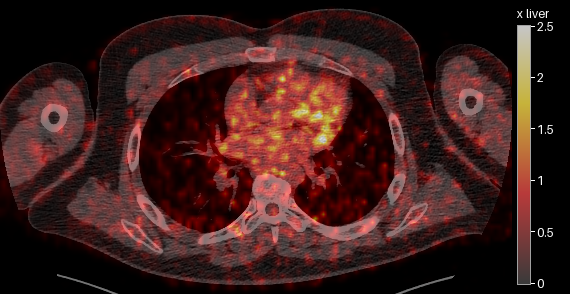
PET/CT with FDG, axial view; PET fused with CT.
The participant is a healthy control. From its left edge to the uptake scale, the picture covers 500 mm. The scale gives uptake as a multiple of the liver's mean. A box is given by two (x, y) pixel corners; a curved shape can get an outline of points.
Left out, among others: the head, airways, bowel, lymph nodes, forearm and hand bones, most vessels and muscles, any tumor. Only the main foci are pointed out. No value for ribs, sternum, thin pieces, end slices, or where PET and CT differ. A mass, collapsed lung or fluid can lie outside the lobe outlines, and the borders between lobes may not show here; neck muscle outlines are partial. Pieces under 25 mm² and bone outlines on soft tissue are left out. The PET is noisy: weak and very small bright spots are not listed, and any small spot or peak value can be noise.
The slice passes through the chest.
| Structure | Location | Uptake |
|---|---|---|
| left lower lobe | (295, 172)-(380, 225) | mean uptake 0.4 times the liver's |
| right lower lobe | (150, 169)-(251, 231) | mean uptake 0.3 times the liver's |
| right middle lobe | (140, 68)-(244, 185) | mean uptake 0.2 times the liver's |
| left upper lobe | (313, 78)-(393, 197) | mean uptake 0.3 times the liver's |
| right upper lobe | (146, 184)-(155, 194) | - |
| myocardium | (294, 82)-(348, 132) | mean uptake 1.5 times the liver's |
| left atrium | (243, 129)-(310, 165) | mean uptake 1.0 times the liver's |
| right atrium | (224, 82)-(256, 128) | mean uptake 0.9 times the liver's |
| right ventricle | (266, 67)-(319, 101) | mean uptake 0.9 times the liver's |
| aorta | (256, 101)-(291, 127) and (281, 163)-(304, 185) | mean uptake 0.8 times the liver's |
| left deep back muscles | (280, 226)-(313, 248) | mean uptake 0.4 times the liver's |
| right deep back muscles | (234, 226)-(270, 251) | mean uptake 0.4 times the liver's |
| left humerus | (458, 88)-(482, 115) | mean uptake 0.2 times the liver's |
| right humerus | (41, 104)-(67, 131) | mean uptake 0.2 times the liver's |
| left scapula | outline (422, 203) (425, 203) (427, 207) (417, 220) (400, 231) (387, 235) (401, 223) (413, 206) | mean uptake 0.5 times the liver's |
| right scapula | outline (122, 220) (137, 225) (161, 251) (154, 251) (134, 239) (123, 227) | mean uptake 0.5 times the liver's |
| sternum | (245, 47)-(277, 61) | - |
| vertebrae (parts of two levels) | (243, 175)-(305, 232) and (272, 227)-(277, 240) | mean uptake 0.5 times the liver's |
| right ribs | (169, 71)-(187, 86) and (127, 126)-(140, 169) and outline (138, 195) (142, 195) (156, 207) (168, 229) (157, 225) (147, 217) (138, 203) and outline (252, 200) (255, 210) (247, 217) (239, 234) (216, 242) (200, 243) (201, 236) (232, 223) | - |
| left ribs | (330, 62)-(351, 74) and (389, 113)-(404, 154) and (388, 173)-(404, 203) and outline (290, 198) (310, 219) (324, 226) (345, 227) (371, 218) (376, 218) (377, 222) (373, 228) (353, 238) (329, 237) (312, 225) (307, 226) (302, 216) (290, 209) | - |